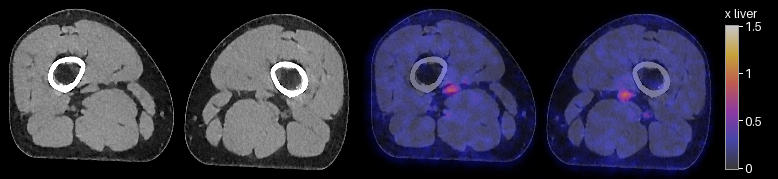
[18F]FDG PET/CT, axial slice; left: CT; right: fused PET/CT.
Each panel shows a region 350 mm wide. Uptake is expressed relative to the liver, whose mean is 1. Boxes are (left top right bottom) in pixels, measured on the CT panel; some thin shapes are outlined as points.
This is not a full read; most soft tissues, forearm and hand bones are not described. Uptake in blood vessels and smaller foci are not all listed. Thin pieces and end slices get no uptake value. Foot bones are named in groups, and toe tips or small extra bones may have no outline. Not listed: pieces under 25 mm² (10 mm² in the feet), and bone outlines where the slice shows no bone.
Thighs.
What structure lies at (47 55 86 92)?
Right femur, mean uptake 0.1 times the liver's.
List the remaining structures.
Left femur: (271 59 308 97); mean uptake 0.1 times the liver's